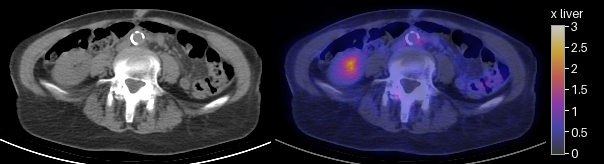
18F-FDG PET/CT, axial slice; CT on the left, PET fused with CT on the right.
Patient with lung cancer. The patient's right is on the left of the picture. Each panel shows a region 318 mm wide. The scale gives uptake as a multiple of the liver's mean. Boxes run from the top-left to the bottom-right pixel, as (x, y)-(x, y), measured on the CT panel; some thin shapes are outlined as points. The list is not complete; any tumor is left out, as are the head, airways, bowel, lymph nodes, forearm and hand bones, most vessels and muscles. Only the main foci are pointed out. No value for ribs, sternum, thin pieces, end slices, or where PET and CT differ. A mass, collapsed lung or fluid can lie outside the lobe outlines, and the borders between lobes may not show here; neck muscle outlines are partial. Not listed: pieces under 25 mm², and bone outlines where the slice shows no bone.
Lower abdomen, at the iliac crests.
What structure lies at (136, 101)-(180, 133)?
Left deep back muscles, mean uptake 0.3 times the liver's.
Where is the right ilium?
At (52, 86)-(61, 91).
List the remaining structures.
Vertebra: (98, 49)-(162, 121); mean uptake 0.6 times the liver's
Right kidney: (52, 52)-(87, 84)
Right deep back muscles: (83, 94)-(123, 129); mean uptake 0.4 times the liver's
Left psoas: (161, 55)-(177, 82); mean uptake 0.2 times the liver's
Left ilium: (206, 98)-(226, 107)
Right psoas: (90, 52)-(110, 75); mean uptake 0.3 times the liver's
Aorta: (133, 33)-(141, 42)
On PET there is increased uptake at (73, 61)-(77, 69), in or next to the right kidney (peak uptake 2.3 times the liver's mean).